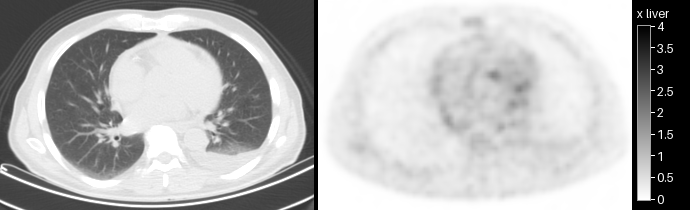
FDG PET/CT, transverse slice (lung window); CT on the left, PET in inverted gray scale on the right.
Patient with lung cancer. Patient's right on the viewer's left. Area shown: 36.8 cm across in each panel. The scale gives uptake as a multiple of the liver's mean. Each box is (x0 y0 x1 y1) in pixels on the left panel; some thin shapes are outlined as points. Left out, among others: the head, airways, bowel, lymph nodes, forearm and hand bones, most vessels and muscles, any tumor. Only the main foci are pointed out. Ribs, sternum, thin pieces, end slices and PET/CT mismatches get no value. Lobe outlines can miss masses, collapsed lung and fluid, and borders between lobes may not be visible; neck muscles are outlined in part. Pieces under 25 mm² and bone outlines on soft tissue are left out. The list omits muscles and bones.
The slice passes through the chest.
On this slice:
Left lower lobe: (218 84 271 147) and (213 112 217 119); mean uptake 0.3 times the liver's
Right lower lobe: (49 110 143 173); mean uptake 0.3 times the liver's
Right middle lobe: (44 30 153 122); mean uptake 0.3 times the liver's
Left upper lobe: (172 29 267 104); mean uptake 0.2 times the liver's
Myocardium: (173 61 218 106); mean uptake 1.2 times the liver's
Left atrium: (128 93 187 128); mean uptake 0.8 times the liver's
Right atrium: (112 56 143 101); mean uptake 0.9 times the liver's
Left ventricle: (168 77 188 96)
Right ventricle: (152 44 196 72); mean uptake 0.7 times the liver's
Aorta: (184 128 206 149) and (147 75 161 91); mean uptake 0.8 times the liver's